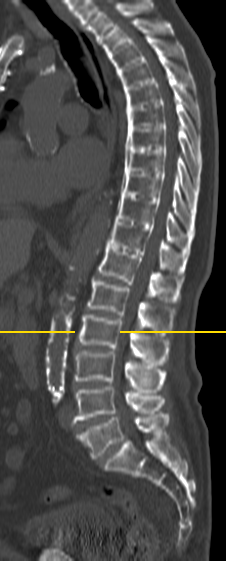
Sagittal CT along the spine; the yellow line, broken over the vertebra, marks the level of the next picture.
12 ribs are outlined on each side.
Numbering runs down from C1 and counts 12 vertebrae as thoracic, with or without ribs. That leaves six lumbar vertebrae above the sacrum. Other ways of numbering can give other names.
The slice is at L3.
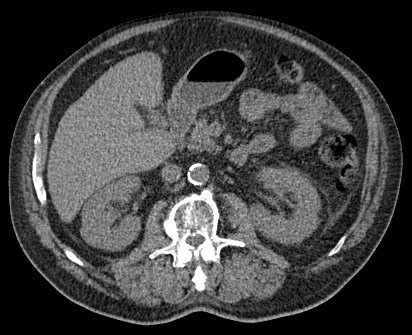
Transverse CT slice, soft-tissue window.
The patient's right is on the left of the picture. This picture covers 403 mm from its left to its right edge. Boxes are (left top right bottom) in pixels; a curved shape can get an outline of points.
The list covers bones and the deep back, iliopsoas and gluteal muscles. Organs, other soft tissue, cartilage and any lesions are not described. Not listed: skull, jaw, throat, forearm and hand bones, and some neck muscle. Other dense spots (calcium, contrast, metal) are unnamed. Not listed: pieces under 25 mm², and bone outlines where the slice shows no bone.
| Structure | Location |
|---|---|
| part of L2 | (193 269 204 289) and (201 250 209 258) and (184 250 190 261) |
| L3 vertebra | outline 202,192 209,192 215,204 216,237 243,242 244,245 222,246 218,253 220,258 216,261 206,248 197,249 194,255 194,250 205,241 205,236 196,232 184,238 184,243 192,249 187,248 181,253 181,266 173,265 170,252 151,258 151,253 170,246 173,241 165,229 173,207 |
| left 12th rib | (330 236 345 253) |
| right 11th rib | (33 153 45 201) |
| right 12th rib | (66 250 82 264) |
| left deep back muscles | (207 250 277 300) |
| right deep back muscles | (121 258 191 301) |
| left psoas | (230 197 255 241) |
| right psoas | (144 204 165 247) |